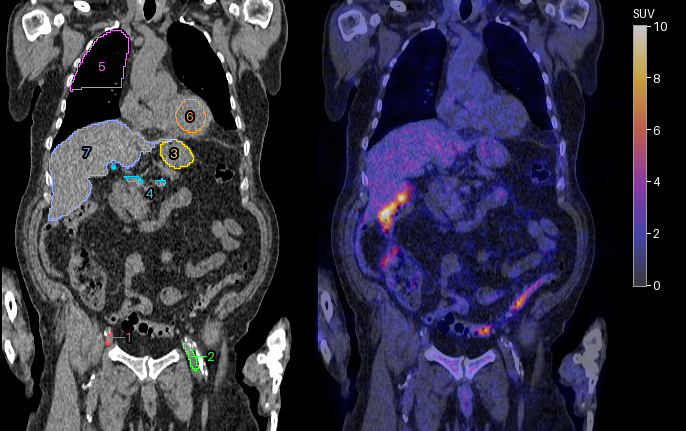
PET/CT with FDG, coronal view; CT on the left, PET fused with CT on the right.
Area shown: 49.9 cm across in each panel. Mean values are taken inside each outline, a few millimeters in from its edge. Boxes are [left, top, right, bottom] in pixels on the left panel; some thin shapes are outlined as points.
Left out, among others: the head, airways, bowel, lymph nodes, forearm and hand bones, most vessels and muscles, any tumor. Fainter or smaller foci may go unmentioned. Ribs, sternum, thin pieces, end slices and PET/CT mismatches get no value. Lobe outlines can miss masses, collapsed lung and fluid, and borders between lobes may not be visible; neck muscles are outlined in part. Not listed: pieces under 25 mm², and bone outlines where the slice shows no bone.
The plane lies in the middle of the trunk.
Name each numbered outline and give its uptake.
1: right external iliac or femoral vein
2: left femoral vein, SUVmean 0.9
3: stomach, SUVmean 2.2
4: portal and splenic vein
5: right upper lobe, SUVmean 0.6
6: left ventricle, SUVmean 1.4
7: liver, SUVmean 2.5 outside the focus
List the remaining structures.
Right lower lobe: outline 66,114 95,114 106,119 77,126 51,149 53,141 63,125; SUVmean 0.4
Right middle lobe: [65, 88, 121, 119]; SUVmean 0.7
Left upper lobe: [168, 22, 235, 128]; SUVmean 0.6
Pancreas: [124, 182, 146, 218] and [157, 161, 179, 179]; SUVmean 1.8
Left thyroid lobe: [152, 0, 164, 21]; SUVmean 1.1
Right thyroid lobe: [135, 4, 143, 20]; SUVmean 1.3
Myocardium: [161, 94, 212, 138]; SUVmean 1.4
Right atrium: [120, 90, 152, 128]; SUVmean 1.6
Right ventricle: [150, 109, 168, 130]; SUVmean 1.7
Aorta: [130, 37, 166, 106]; SUVmean 1.6
Left femoral artery: outline 185,335 194,341 196,348 201,352 206,372 200,370 196,350 186,342
Right external iliac or femoral artery: [104, 326, 109, 333]
Inferior vena cava: [131, 126, 140, 134]
Main pulmonary artery: [155, 71, 175, 98]; SUVmean 1.7
Left iliopsoas: [204, 317, 218, 344]
Right iliopsoas: [65, 305, 101, 372]; SUVmean 1.0
Left pubic bone: [148, 350, 178, 379]; SUVmean 2.4
Right pubic bone: [108, 345, 145, 379]; SUVmean 2.5
Left clavicle: [204, 0, 214, 3]
Right clavicle: [74, 0, 89, 10]; SUVmean 1.0
Left humerus: [243, 0, 271, 27]; SUVmean 1.0
Right humerus: [22, 9, 50, 40]; SUVmean 1.2
Left scapula: [229, 4, 238, 14]
Right scapula: [54, 13, 62, 25] and [32, 0, 34, 3]
Right ribs: [105, 22, 118, 31] and [87, 41, 92, 50] and [74, 58, 79, 66] and [67, 75, 72, 85] and [61, 99, 64, 111] and [56, 118, 61, 128] and [46, 137, 50, 149] and [46, 172, 50, 185]
Left ribs: [180, 17, 192, 25] and [204, 32, 209, 42] and [218, 52, 223, 61] and [226, 73, 231, 83] and [230, 97, 234, 108] and [235, 116, 240, 128] and [244, 141, 248, 155] and [241, 178, 247, 186]
An area of increased uptake lies at the edge of the liver, covering [60, 184, 95, 231]; peak above SUV 10, the top of the scale.
There is increased uptake outside the named organs at [196, 285, 218, 308], [160, 326, 173, 334], [64, 255, 72, 267] and [74, 247, 81, 254] (highest among them: peak SUV 8.0 in this picture).